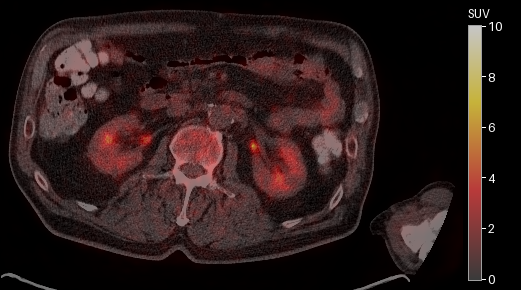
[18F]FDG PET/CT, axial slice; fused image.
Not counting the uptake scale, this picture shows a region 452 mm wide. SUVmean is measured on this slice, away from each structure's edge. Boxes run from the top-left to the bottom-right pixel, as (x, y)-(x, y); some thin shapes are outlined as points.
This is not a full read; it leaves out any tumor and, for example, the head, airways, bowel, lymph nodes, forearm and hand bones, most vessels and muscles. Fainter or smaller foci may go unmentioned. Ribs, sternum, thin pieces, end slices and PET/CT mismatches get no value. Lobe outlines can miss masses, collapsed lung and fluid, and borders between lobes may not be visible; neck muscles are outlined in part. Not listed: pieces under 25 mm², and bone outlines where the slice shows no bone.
Abdominal level.
| Structure | Location | Uptake |
|---|---|---|
| left kidney | (252, 138)-(307, 197) | SUVmean 2.2 |
| right kidney | (88, 114)-(142, 173) | SUVmean 2.1 |
| aorta | (208, 104)-(234, 127) | SUVmean 1.0 |
| inferior vena cava | (166, 101)-(190, 115) | SUVmean 1.2 |
| left deep back muscles | (191, 193)-(264, 246) | SUVmean 0.7 |
| right deep back muscles | (105, 184)-(179, 238) | SUVmean 0.6 |
| left psoas | (225, 144)-(234, 178) | - |
| right psoas | (152, 141)-(165, 166) | - |
| left humerus | (401, 211)-(445, 250) | SUVmean 0.5 |
| vertebra | (169, 125)-(222, 224) | SUVmean 2.3 |
| right ribs | (25, 116)-(34, 135) and (34, 170)-(47, 189) and (77, 201)-(96, 209) | - |
| left ribs | (357, 113)-(367, 121) and (347, 135)-(356, 157) and (329, 185)-(342, 207) and (283, 219)-(301, 226) | - |
On PET there is increased uptake at (251, 142)-(256, 149), in or next to the left kidney (peak SUV 6.0 in this picture). On PET there is increased uptake at (106, 135)-(112, 143), in or next to the right kidney (peak SUV 4.9 in this picture).